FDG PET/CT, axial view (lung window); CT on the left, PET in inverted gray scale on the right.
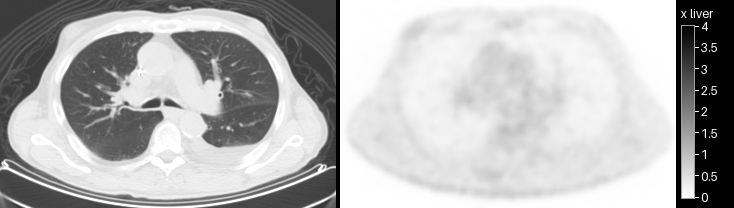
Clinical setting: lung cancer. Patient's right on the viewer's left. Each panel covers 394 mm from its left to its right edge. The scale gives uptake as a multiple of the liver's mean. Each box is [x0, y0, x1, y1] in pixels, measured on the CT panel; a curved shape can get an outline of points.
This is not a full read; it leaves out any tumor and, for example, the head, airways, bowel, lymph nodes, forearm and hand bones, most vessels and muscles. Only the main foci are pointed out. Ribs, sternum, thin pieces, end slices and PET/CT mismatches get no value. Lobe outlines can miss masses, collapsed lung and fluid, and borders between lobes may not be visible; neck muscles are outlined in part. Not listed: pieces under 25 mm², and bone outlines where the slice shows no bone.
The slice passes through the chest.
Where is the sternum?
At [153, 20, 181, 32].
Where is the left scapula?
Outline 294,135 301,138 300,144 284,148 272,160 262,165 255,172 253,181 251,181 246,170 255,163 268,160.
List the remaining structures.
Left lower lobe: [201, 103, 277, 148]; mean uptake 0.3 times the liver's
Right ribs: [97, 26, 118, 37] and [56, 59, 70, 80] and [54, 104, 63, 123] and [69, 137, 89, 161] and [144, 154, 152, 161]
Left upper lobe: [171, 30, 279, 111]; mean uptake 0.2 times the liver's
Right upper lobe: [61, 32, 152, 151]; mean uptake 0.2 times the liver's
Left deep back muscles: [172, 166, 201, 185]; mean uptake 0.4 times the liver's
Vertebrae (parts of two levels): [154, 123, 179, 152] and [174, 157, 180, 161] and [154, 158, 161, 161] and [152, 160, 183, 174]; mean uptake 0.8 times the liver's
Pulmonary artery: [173, 60, 210, 107]; mean uptake 0.7 times the liver's
Left ribs: [222, 26, 239, 33] and [269, 57, 282, 79] and [274, 104, 284, 127] and outline 260,145 267,145 252,164 235,168 245,156
Right lower lobe: outline 152,111 161,112 162,119 154,126 143,152 125,160 107,160 95,155 93,151 116,147 133,137
Right deep back muscles: [133, 167, 163, 186]; mean uptake 0.7 times the liver's
Aorta: [139, 43, 171, 73] and [180, 111, 204, 136]; mean uptake 0.7 times the liver's
Right scapula: outline 36,134 44,136 53,143 74,164 87,168 89,171 84,180 81,181 79,172 53,146 34,143 31,138